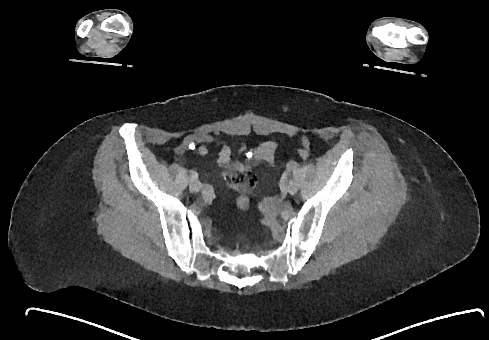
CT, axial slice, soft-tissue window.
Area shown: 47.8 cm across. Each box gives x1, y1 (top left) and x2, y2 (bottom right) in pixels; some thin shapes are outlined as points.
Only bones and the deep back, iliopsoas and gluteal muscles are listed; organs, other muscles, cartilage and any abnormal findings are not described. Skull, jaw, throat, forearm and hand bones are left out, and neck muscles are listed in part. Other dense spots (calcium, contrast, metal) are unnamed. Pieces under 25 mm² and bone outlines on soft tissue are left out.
Pelvic level.
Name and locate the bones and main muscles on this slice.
Left ilium at outline 348,149 352,149 349,186 327,212 311,256 295,272 292,265 293,223 305,201 327,183. Right ilium: outline 124,123 134,125 132,137 146,173 156,186 177,198 185,209 191,246 186,269 170,256 158,207 138,190 130,176 126,141 120,133. Sacrum at outline 189,214 197,220 201,240 208,251 226,260 239,255 271,257 284,245 289,229 291,271 286,275 286,282 267,279 269,269 263,263 251,269 263,279 243,288 222,282 215,272 208,279 198,279 190,269 193,230. Right deep back muscles: x1=208 y1=279 x2=230 y2=289. Left gluteus maximus: outline 388,213 390,217 385,231 370,248 314,280 298,280 306,267 335,241. The right gluteus maximus is at outline 101,205 113,210 141,239 174,262 193,281 186,283 166,277 118,248 98,226 97,212. Left gluteus medius: outline 374,139 384,145 399,179 402,189 399,201 393,211 366,218 328,237 329,225 337,213 371,184 369,144. The right gluteus medius is at outline 101,149 110,152 114,175 120,186 159,225 162,243 155,243 147,237 101,197 94,174 95,158. Left gluteus minimus at x1=335 y1=144 x2=370 y2=208. The right gluteus minimus is at outline 117,138 122,144 126,169 137,189 153,204 154,209 147,208 121,181 112,154 112,145. Left iliopsoas: outline 343,133 350,136 350,144 325,184 310,197 301,194 292,177 295,169 316,162. Right iliopsoas: x1=140 y1=147 x2=187 y2=195.